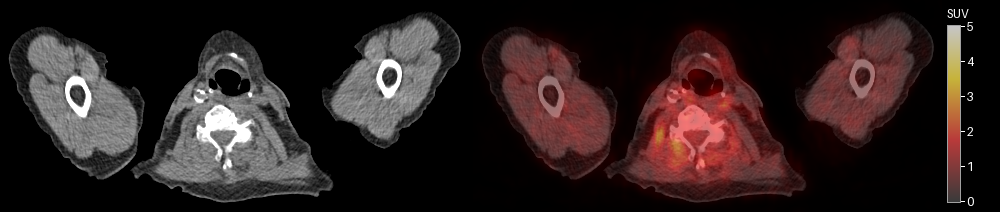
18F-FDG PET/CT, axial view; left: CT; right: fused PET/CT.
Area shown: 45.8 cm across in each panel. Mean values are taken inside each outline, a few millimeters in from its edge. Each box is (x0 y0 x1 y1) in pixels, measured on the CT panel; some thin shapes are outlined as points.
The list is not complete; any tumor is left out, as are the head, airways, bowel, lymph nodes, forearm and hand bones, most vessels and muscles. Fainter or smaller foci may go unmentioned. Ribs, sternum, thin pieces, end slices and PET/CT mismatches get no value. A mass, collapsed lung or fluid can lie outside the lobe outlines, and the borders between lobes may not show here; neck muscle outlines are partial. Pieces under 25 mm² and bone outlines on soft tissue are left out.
The slice passes through the middle of the neck.
Left paraspinal muscles (part), (234 147 260 171), mean SUV 1.7. The right paraspinal muscles (part) are at (198 158 211 168). Left humerus, (377 59 401 98), mean SUV 0.6. Right humerus, (65 75 90 118), mean SUV 0.6. Cervical vertebrae (parts of three levels), (207 106 230 120) and outline 231,114 237,118 235,122 239,126 252,121 244,127 249,139 233,143 227,151 238,132 210,130 207,134 221,150 216,159 218,149 209,140 198,139 196,127 205,126 205,117 224,123 and (224 161 230 168), mean SUV 1.7.
There is a focus of increased uptake in the middle of the neck, right of the midline, beside the spine (SUV up to 2.9 here), at (183 130 189 142).